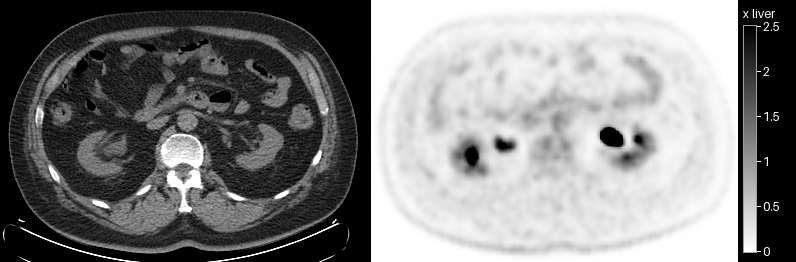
PET/CT with FDG, axial slice; CT on the left, PET in inverted gray scale on the right.
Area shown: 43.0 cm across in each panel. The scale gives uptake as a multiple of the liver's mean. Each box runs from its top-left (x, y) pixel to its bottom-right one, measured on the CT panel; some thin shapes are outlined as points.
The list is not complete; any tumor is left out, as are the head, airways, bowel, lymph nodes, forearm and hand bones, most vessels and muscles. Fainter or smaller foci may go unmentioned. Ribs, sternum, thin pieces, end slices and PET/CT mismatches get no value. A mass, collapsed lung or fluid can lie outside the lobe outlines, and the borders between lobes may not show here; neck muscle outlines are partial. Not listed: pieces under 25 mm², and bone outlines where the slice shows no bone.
Abdomen.
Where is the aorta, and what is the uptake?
At (176, 109) to (197, 130); mean uptake 1.0 times the liver's.
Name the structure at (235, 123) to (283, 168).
Left kidney, mean uptake 1.5 times the liver's.
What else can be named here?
Right ribs: (36, 109) to (42, 123) and (49, 167) to (59, 181) and (136, 186) to (150, 194) and (92, 200) to (107, 207)
Vertebrae (parts of two levels): (161, 134) to (202, 187) and (166, 171) to (174, 186) and outline (174, 177) (183, 185) (191, 178) (196, 184) (196, 186) (190, 186) (184, 194) (184, 199) (190, 208) (189, 211) (179, 210) (182, 195) (177, 187) (171, 186); mean uptake 0.9 times the liver's
Inferior vena cava: (147, 116) to (166, 129)
Pancreas: (159, 100) to (170, 108)
Left ribs: (313, 150) to (321, 165) and (275, 190) to (288, 198) and (227, 193) to (246, 199)
Right kidney: (77, 131) to (120, 175) and (103, 140) to (125, 154); mean uptake 1.2 times the liver's
Left deep back muscles: (191, 187) to (256, 228); mean uptake 0.3 times the liver's
Right deep back muscles: (115, 190) to (177, 231); mean uptake 0.3 times the liver's
On PET there is increased uptake at (229, 127) to (251, 146) and (264, 135) to (271, 143), in or next to the left kidney (highest among them: peak above 2.5 times the liver's mean, the top of the scale). Increased uptake in or close to the right kidney lies at (93, 146) to (107, 166) and (126, 140) to (140, 149); brightest of these: peak above 2.5 times the liver's mean, the top of the scale.